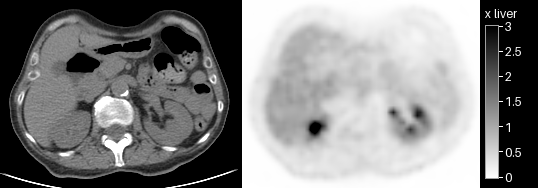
18F-FDG PET/CT, axial slice; left: CT; right: PET, darker meaning more uptake.
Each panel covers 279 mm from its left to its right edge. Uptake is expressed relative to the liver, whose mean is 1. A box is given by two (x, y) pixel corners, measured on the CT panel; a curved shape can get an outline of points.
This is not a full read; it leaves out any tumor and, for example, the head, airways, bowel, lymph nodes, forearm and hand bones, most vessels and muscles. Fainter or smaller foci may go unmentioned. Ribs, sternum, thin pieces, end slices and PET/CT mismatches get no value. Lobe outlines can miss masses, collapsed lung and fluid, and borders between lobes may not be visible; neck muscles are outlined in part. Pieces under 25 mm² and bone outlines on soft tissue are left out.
Abdomen.
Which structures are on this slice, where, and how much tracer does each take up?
| Structure | Location | Uptake |
|---|---|---|
| gallbladder | (52, 61)-(64, 74) | - |
| left kidney | (145, 100)-(192, 143) | about 1.5 x liver |
| right kidney | (51, 111)-(90, 147) | about 1.4 x liver |
| liver | outline (65, 26) (77, 26) (84, 33) (113, 41) (87, 47) (79, 39) (80, 48) (71, 57) (65, 61) (55, 61) (51, 65) (55, 74) (67, 77) (71, 83) (76, 93) (76, 105) (55, 122) (50, 131) (49, 146) (42, 146) (27, 128) (24, 100) (34, 79) (40, 75) (38, 65) (43, 44) (56, 30) | mean uptake on this slice 1.0 times the whole liver's mean |
| pancreas | (82, 56)-(123, 87) | about 0.7 x liver |
| stomach with its contents | (93, 36)-(153, 57) | about 0.6 x liver |
| aorta | (111, 79)-(128, 94) | about 0.8 x liver |
| IVC | (87, 80)-(105, 97) | about 0.8 x liver |
| left paraspinal muscles | (124, 141)-(164, 165) | about 0.3 x liver |
| right paraspinal muscles | (65, 147)-(112, 167) | about 0.3 x liver |
| left psoas muscle | (135, 116)-(139, 127) | - |
| right psoas muscle | (93, 125)-(96, 133) | - |
| vertebrae (parts of two levels) | (95, 97)-(130, 115) and (125, 134)-(131, 141) and (102, 135)-(105, 141) and (105, 139)-(128, 166) | - |
| right ribs | (28, 72)-(37, 79) and (18, 92)-(23, 103) and (26, 134)-(34, 141) and (60, 152)-(73, 156) | - |
| left ribs | (210, 75)-(216, 83) and (219, 102)-(222, 111) and (199, 134)-(208, 142) and (162, 147)-(175, 150) | - |
Increased uptake in or close to the left kidney lies at (173, 108)-(180, 117); up to 2.8 x liver. On PET there is increased uptake at (66, 121)-(82, 135), in or next to the right kidney (peak above the display maximum of 3 x liver).